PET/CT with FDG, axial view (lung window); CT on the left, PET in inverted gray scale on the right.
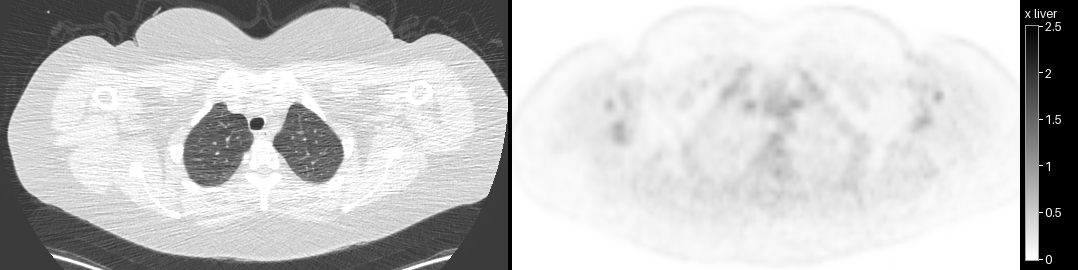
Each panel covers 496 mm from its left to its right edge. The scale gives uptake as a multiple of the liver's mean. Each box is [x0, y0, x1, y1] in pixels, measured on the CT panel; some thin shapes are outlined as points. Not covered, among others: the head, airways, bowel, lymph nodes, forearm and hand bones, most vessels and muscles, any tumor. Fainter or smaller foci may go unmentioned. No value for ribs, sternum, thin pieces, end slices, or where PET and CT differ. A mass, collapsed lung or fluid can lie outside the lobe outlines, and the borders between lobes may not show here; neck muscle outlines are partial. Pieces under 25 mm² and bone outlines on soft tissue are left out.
Thoracic level.
The left upper lobe is at [274, 105, 340, 181], mean uptake 0.2 times the liver's. The right upper lobe is at [185, 105, 253, 184], mean uptake 0.2 times the liver's. Left deep back muscles [270, 183, 298, 208]: mean uptake 0.3 times the liver's. Right deep back muscles, [227, 183, 259, 208], mean uptake 0.4 times the liver's. The left clavicle is at [272, 71, 299, 93], mean uptake 0.3 times the liver's. Right clavicle, [215, 69, 244, 94], mean uptake 0.4 times the liver's. Left humerus, [406, 80, 432, 104], mean uptake 0.4 times the liver's. Right humerus, [92, 87, 118, 109], mean uptake 0.3 times the liver's. Left scapula at outline 391,147 401,148 400,157 389,165 384,181 375,191 363,198 381,180 388,150 and [344, 203, 355, 211]. Right scapula: outline 136,161 141,166 144,182 151,196 165,209 178,213 178,216 173,216 158,205 147,193 143,182 129,174 131,164. The sternum is at [242, 71, 276, 85]. Vertebrae (parts of two levels), [254, 140, 268, 145] and [250, 144, 278, 169] and outline 249,174 259,178 268,178 274,174 281,176 269,188 264,210 260,205 259,189 247,179, mean uptake 0.5 times the liver's. Right ribs: [191, 104, 210, 125] and [171, 146, 183, 162] and [184, 181, 198, 191] and [202, 189, 215, 191]. Left ribs: [304, 97, 326, 120] and [342, 138, 352, 157] and [325, 177, 343, 190].